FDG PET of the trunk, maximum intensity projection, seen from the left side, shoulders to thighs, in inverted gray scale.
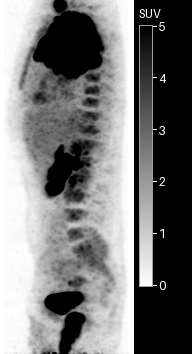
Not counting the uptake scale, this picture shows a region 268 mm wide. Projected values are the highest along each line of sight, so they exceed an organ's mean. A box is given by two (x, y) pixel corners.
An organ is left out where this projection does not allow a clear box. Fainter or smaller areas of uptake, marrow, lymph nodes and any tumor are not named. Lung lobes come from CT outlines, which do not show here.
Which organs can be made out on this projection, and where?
[{"structure": "urinary bladder", "location": "(42, 290)-(84, 317)", "uptake": "peak above SUV 5, the top of the scale"}, {"structure": "kidney region", "location": "(52, 128)-(97, 206)", "uptake": "peak above SUV 5, the top of the scale"}]
Increased uptake at the level of the chest covers (32, 0)-(106, 102) (peak above SUV 5, the top of the scale). Increased uptake at the levels from the pelvis down to the region below the hip bones covers (58, 311)-(85, 353) (peak above SUV 5, the top of the scale). There is a focus of increased uptake at the level of the abdomen (peak above SUV 5, the top of the scale), at (52, 143)-(64, 158). Focal uptake at the level of the pelvis, at (72, 307)-(75, 309): peak above SUV 5, the top of the scale.